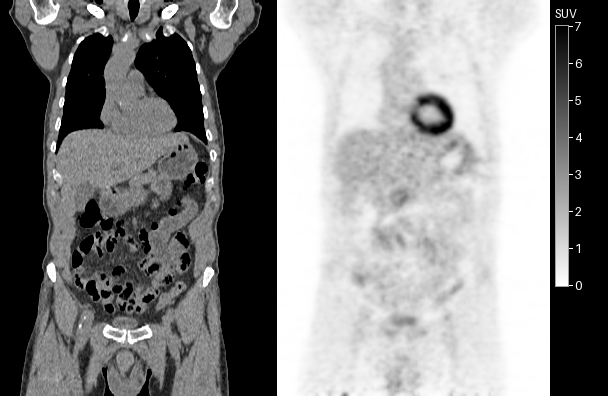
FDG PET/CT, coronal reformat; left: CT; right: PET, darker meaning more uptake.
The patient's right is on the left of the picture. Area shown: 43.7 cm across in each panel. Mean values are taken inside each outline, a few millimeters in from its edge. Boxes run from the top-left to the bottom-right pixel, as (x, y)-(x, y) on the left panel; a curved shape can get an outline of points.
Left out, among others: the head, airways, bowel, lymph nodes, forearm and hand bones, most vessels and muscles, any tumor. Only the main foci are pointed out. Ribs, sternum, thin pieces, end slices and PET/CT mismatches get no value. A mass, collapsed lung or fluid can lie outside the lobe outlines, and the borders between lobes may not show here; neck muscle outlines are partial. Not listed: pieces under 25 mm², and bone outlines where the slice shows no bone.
The plane lies in the front part of the trunk.
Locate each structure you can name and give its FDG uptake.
The urinary bladder is at (112, 317)-(136, 327), peak SUV 3.4 in this picture. The gallbladder is at (75, 182)-(94, 211), SUVmean about 1.3, below the liver. The liver is at (56, 129)-(181, 217), SUVmean about 2.0. Left lower lobe at (173, 120)-(205, 142). The right middle lobe is at (56, 94)-(104, 147), SUVmean about 0.5, well below the liver. Left upper lobe (135, 28)-(203, 127): SUVmean about 0.5, well below the liver. Right upper lobe, (65, 34)-(111, 97), SUVmean about 0.5, well below the liver. Pancreas (129, 169)-(158, 187): SUVmean about 1.8, similar to the liver. Stomach, (151, 133)-(197, 196) and (101, 186)-(142, 215), SUVmean about 1.9, similar to the liver. Left thyroid lobe (135, 2)-(147, 22): SUVmean about 1.2, below the liver. Right thyroid lobe, (118, 0)-(128, 20), SUVmean about 1.5, below the liver. Myocardium outline (152, 96) (165, 99) (177, 116) (176, 125) (165, 132) (148, 134) (137, 127) (133, 119) (133, 113) (135, 113) (139, 114) (147, 128) (165, 129) (170, 127) (173, 118) (161, 102) (149, 102) (144, 106) (139, 102) (140, 99) (151, 98): SUVmean about 6.2, well above the liver. Right atrium (98, 94)-(123, 128): SUVmean about 1.6, below the liver. Left ventricle, (133, 103)-(172, 128), SUVmean about 3.4, above the liver. Right ventricle, (117, 113)-(146, 136), SUVmean about 2.0, similar to the liver. The aorta is at (104, 51)-(134, 108), SUVmean about 1.6, below the liver. The left external iliac or femoral artery is at (166, 308)-(172, 320). Left femoral artery: (173, 334)-(177, 341). Right external iliac or femoral artery at outline (86, 308) (89, 311) (85, 315) (85, 318) (81, 321) (81, 333) (78, 337) (76, 335) (76, 332) (79, 324) (79, 319) (81, 318) (82, 312). Left external iliac or femoral vein: (161, 313)-(172, 339). Right external iliac or femoral vein, (82, 312)-(93, 333), SUVmean about 1.4, below the liver. The pulmonary artery is at (126, 69)-(143, 93), SUVmean about 1.5, below the liver. The left iliopsoas is at (173, 278)-(202, 342), SUVmean about 0.8. Right iliopsoas, (54, 283)-(78, 335), SUVmean about 0.8. The left pubic bone is at (128, 325)-(151, 344), SUVmean about 1.7. Left ilium, (203, 267)-(213, 286), SUVmean about 1.4. Right pubic bone, (103, 325)-(125, 342), SUVmean about 1.9. The right ilium is at (47, 263)-(54, 281), SUVmean about 1.1. Left clavicle, (162, 4)-(177, 18), SUVmean about 0.6. The right clavicle is at (87, 4)-(102, 18) and (123, 36)-(126, 40), SUVmean about 0.5. The left humerus is at (209, 0)-(237, 27), SUVmean about 0.8. Right humerus, (29, 0)-(58, 23), SUVmean about 1.0. Right ribs at (95, 26)-(107, 35) and (77, 38)-(83, 42) and (68, 54)-(72, 63) and (62, 77)-(66, 85) and (59, 98)-(63, 106) and (55, 118)-(60, 128) and (51, 141)-(54, 151) and (53, 169)-(59, 179). Left ribs: (163, 28)-(174, 33) and (188, 41)-(191, 50) and (195, 64)-(199, 72) and (200, 84)-(203, 95) and (203, 107)-(207, 117) and (206, 129)-(210, 140) and (210, 150)-(215, 159) and (208, 178)-(212, 183).